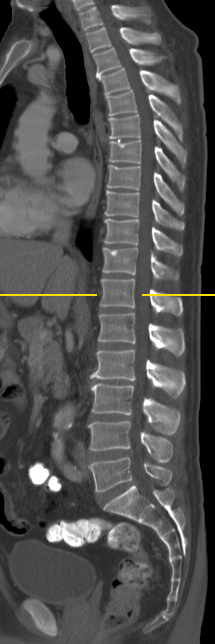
The yellow line on this side view shows where the following axial slice lies.
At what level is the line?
The line runs through the body of T12.
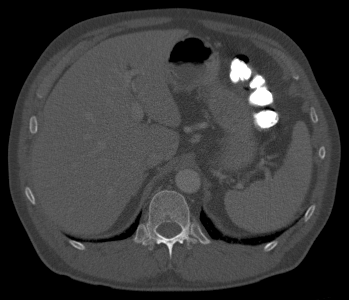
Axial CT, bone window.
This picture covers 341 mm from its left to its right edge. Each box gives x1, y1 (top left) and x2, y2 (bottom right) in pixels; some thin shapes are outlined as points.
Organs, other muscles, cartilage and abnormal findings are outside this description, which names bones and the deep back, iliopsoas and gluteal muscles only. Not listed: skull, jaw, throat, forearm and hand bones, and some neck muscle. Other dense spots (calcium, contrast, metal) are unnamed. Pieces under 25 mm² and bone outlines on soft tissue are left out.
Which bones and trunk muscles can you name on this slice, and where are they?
T12 vertebra: x1=144 y1=190 x2=195 y2=254. The left 8th rib is at x1=311 y1=107 x2=316 y2=121. The left 9th rib is at x1=319 y1=147 x2=324 y2=158. Left 10th rib at x1=305 y1=205 x2=313 y2=221. Left 11th rib: x1=264 y1=241 x2=276 y2=251. The left 12th rib is at x1=190 y1=223 x2=209 y2=243. Right 9th rib at x1=30 y1=116 x2=36 y2=132. Right 10th rib: x1=25 y1=187 x2=35 y2=203. Right 11th rib: x1=70 y1=241 x2=84 y2=249. Right 12th rib: x1=134 y1=225 x2=146 y2=242. Left deep back muscles: x1=174 y1=247 x2=261 y2=278. The right deep back muscles are at x1=77 y1=247 x2=166 y2=275.